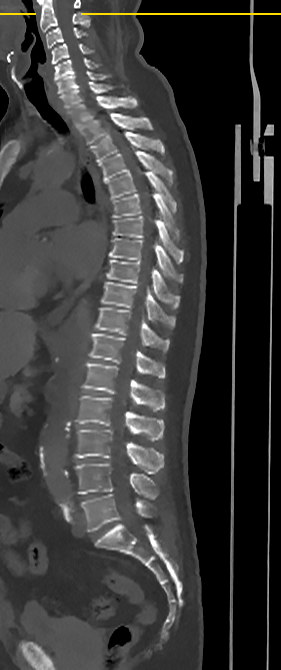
The yellow line on this side view shows where the following axial slice lies.
Level: C2.
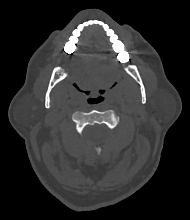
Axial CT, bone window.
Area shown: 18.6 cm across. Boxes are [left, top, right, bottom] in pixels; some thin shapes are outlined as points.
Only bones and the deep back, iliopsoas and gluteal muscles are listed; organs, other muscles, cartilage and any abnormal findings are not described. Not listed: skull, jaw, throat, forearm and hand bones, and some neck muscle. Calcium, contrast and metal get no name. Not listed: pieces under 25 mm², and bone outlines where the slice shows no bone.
[{"structure": "C2", "location": "[71, 110, 119, 157]"}]